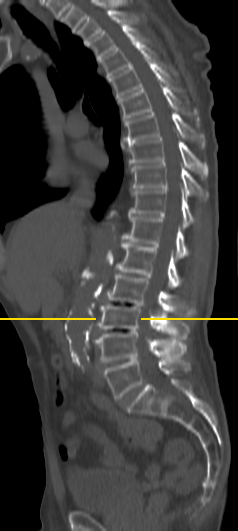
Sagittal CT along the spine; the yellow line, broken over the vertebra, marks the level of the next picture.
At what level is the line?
Level: L3.
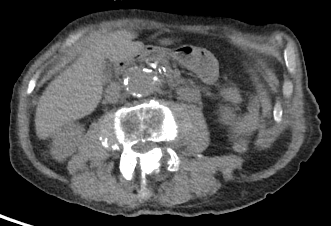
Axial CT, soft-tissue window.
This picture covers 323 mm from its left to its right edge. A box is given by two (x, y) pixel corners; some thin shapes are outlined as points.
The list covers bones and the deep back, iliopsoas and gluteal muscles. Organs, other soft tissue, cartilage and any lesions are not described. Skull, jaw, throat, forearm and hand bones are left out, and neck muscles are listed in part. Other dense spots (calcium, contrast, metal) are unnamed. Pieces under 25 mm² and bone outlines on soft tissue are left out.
[{"structure": "part of L2", "location": "(126, 159)-(135, 175) and (146, 161)-(157, 172)"}, {"structure": "L3 vertebra", "location": "(115, 102)-(175, 176)"}, {"structure": "part of L4", "location": "(169, 150)-(178, 167)"}, {"structure": "left deep back muscles", "location": "(152, 163)-(215, 203)"}, {"structure": "right deep back muscles", "location": "(74, 173)-(138, 205)"}, {"structure": "left psoas", "location": "(188, 108)-(207, 151)"}, {"structure": "right psoas", "location": "(79, 120)-(105, 163)"}, {"structure": "left rib", "location": "(274, 111)-(281, 120)"}]